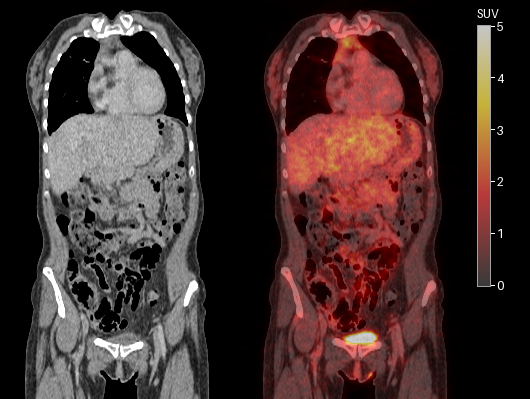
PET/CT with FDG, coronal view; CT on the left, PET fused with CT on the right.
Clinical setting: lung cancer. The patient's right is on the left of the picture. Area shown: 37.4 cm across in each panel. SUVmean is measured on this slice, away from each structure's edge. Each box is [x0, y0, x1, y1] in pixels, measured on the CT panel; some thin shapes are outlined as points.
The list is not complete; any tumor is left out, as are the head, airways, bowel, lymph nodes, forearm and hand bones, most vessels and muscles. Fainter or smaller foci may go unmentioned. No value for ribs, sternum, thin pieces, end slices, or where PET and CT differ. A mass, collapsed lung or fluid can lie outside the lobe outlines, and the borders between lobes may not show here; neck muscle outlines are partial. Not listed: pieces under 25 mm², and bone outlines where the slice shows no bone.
The plane lies in the front part of the trunk.
Outlined structures:
Urinary bladder: [107, 333, 137, 344]; peak above SUV 5, the top of the scale
Liver: [48, 114, 156, 194]; SUVmean 2.0
Left lower lobe: [165, 111, 187, 125]
Right lower lobe: [47, 111, 75, 132]
Right middle lobe: [48, 69, 92, 119]; SUVmean 0.3, well below the liver
Left upper lobe: outline 139,32 146,32 154,37 174,67 184,97 183,111 166,110 167,94 163,79 158,74 158,71 153,66 148,65 122,42 121,37 133,36; SUVmean 0.4, well below the liver
Right upper lobe: [55, 37, 98, 70]; SUVmean 0.4, well below the liver
Pancreas: [91, 161, 133, 184]; SUVmean 1.6, below the liver
Stomach: [149, 116, 180, 171]; SUVmean 1.6, below the liver
Myocardium: [126, 67, 164, 113]; SUVmean 1.3, below the liver
Right atrium: [87, 66, 104, 108]; SUVmean 1.1, below the liver
Left ventricle: [135, 71, 159, 110]; SUVmean 1.4, below the liver
Right ventricle: [102, 60, 137, 115]; SUVmean 1.4, below the liver
Aorta: [102, 56, 112, 66]
Left external iliac or femoral artery: [157, 322, 165, 353]
Right external iliac or femoral artery: [81, 313, 84, 319]
Left external iliac or femoral vein: [152, 328, 159, 351]
Right external iliac or femoral vein: [82, 318, 87, 334]
Portal and splenic vein: [102, 157, 113, 168]; SUVmean 1.7, similar to the liver
Pulmonary artery: [115, 51, 132, 61]; SUVmean 1.7, similar to the liver
Right gluteus medius: [40, 294, 46, 316]
Right gluteus minimus: [46, 279, 54, 317]; SUVmean 0.5
Left iliopsoas: [165, 294, 184, 346]; SUVmean 0.6
Right iliopsoas: [57, 290, 79, 353]; SUVmean 0.7
Left pubic bone: [120, 341, 143, 357]; SUVmean 1.7
Left ilium: [183, 279, 196, 306]
Right ilium: outline 45,266 50,268 58,288 64,309 63,317 58,314 54,287 43,272; SUVmean 1.3
Right pubic bone: [94, 337, 117, 357]; SUVmean 1.6
Left clavicle: [120, 15, 131, 27]; SUVmean 1.0
Right clavicle: [92, 19, 102, 31]; SUVmean 1.5
Sternum: [98, 24, 123, 36]
Right ribs: [69, 36, 74, 40] and [57, 54, 60, 61] and [49, 67, 53, 72] and [44, 82, 48, 89] and [44, 99, 46, 106] and [43, 120, 46, 128] and [43, 142, 46, 151] and [44, 169, 48, 177] and [44, 191, 47, 194]
Left ribs: [151, 32, 155, 36] and [163, 49, 167, 55] and [174, 64, 178, 70] and [181, 81, 184, 85] and [185, 96, 188, 102] and [187, 114, 190, 123] and [190, 140, 192, 149] and [190, 167, 192, 175]